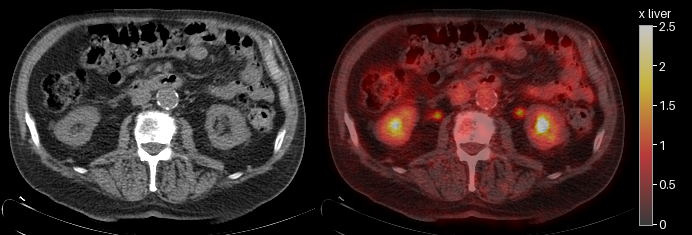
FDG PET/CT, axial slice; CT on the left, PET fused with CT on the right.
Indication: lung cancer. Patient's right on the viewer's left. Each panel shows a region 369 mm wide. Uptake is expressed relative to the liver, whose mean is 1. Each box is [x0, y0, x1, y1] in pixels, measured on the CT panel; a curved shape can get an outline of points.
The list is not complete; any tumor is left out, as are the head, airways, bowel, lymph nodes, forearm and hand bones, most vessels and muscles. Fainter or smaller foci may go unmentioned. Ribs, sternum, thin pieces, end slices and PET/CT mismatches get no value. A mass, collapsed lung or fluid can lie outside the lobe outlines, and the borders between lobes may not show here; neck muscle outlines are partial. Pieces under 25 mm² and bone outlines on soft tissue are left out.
The slice passes through the abdomen.
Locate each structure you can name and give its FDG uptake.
Outlined structures:
Left kidney: [205, 104, 249, 148]; mean uptake 0.9 times the liver's
Right kidney: [54, 106, 99, 146]; mean uptake 1.2 times the liver's
Aorta: [156, 88, 178, 109]; mean uptake 0.9 times the liver's
Inferior vena cava: [132, 90, 150, 105]
Left deep back muscles: [159, 162, 211, 202]; mean uptake 0.3 times the liver's
Right deep back muscles: [95, 163, 147, 198]; mean uptake 0.3 times the liver's
Left psoas: [179, 121, 192, 149]
Right psoas: [119, 120, 129, 148]
Vertebra: [135, 113, 174, 144] and outline 140,149 151,156 156,156 164,150 170,152 166,159 159,159 156,162 154,190 150,189 150,164 147,160 141,159; mean uptake 0.7 times the liver's
Right ribs: [30, 123, 37, 144] and [75, 168, 86, 172]
Left ribs: [275, 131, 284, 150] and [229, 174, 240, 178]
Increased uptake in or close to the left kidney lies at [218, 117, 229, 132]; peak above 2.5 times the liver's mean, the top of the scale. Increased uptake in or close to the right kidney lies at [72, 120, 80, 129]; peak above 2.5 times the liver's mean, the top of the scale.